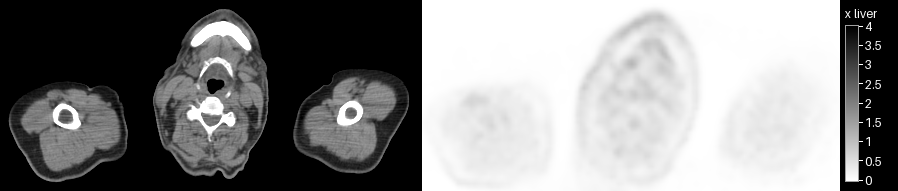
FDG PET/CT, axial view; left: CT; right: PET, darker meaning more uptake.
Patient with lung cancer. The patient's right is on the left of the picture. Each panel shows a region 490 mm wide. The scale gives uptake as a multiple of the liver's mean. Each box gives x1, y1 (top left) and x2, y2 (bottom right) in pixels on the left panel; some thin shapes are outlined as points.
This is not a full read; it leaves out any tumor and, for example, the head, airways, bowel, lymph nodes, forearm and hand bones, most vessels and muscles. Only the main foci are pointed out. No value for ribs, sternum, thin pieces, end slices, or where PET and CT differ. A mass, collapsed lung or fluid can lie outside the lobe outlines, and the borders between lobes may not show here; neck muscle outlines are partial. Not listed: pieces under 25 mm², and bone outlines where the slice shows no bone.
Level of the middle cervical spine.
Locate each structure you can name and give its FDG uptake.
| Structure | Location | Uptake |
|---|---|---|
| left humerus | x1=338 y1=101 x2=362 y2=125 | mean uptake 0.3 times the liver's |
| right humerus | x1=53 y1=104 x2=79 y2=129 | mean uptake 0.5 times the liver's |
| cervical vertebrae (parts of two levels) | x1=205 y1=97 x2=219 y2=105 and outline 202,102 211,110 217,110 220,104 222,105 220,114 203,111 199,114 209,127 216,125 230,112 234,117 232,125 220,123 211,132 210,140 202,123 187,116 190,105 198,109 | - |